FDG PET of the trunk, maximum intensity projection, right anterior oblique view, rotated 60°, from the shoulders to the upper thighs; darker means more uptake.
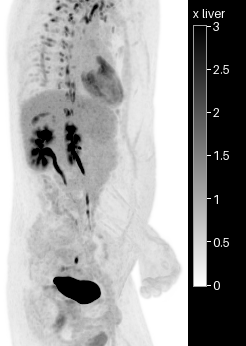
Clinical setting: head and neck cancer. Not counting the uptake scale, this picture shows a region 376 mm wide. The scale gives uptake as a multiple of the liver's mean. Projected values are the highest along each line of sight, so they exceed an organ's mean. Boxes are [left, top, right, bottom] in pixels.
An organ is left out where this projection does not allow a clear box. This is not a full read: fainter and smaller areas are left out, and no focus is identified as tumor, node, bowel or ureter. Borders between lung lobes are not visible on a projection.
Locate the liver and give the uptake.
At [18, 90, 117, 177]; projected value about 1.1 x the liver's mean.
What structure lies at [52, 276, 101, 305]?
Urinary bladder, peak above 3 times the liver's mean, the top of the scale.
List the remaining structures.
Heart: [68, 53, 125, 111]; peak uptake 2.6 times the liver's mean
Right kidney: [25, 116, 60, 174]; peak above 3 times the liver's mean, the top of the scale
Left kidney: [61, 113, 87, 170]; peak above 3 times the liver's mean, the top of the scale
A focus of increased uptake lies in the chest, left of the midline, at [88, 1, 99, 22]; peak above 3 times the liver's mean, the top of the scale. Focal uptake in the chest, right of the midline, at [55, 3, 68, 11]: peak uptake 2.9 times the liver's mean. A focus of increased uptake lies in the chest, near the midline, at [79, 11, 89, 25]; peak uptake 2.9 times the liver's mean. A focus of increased uptake lies in the lower neck or upper chest, left of the midline, at [73, 2, 78, 12]; peak uptake 2.7 times the liver's mean. There is a focus of increased uptake in the chest, left of the midline (peak uptake 2.7 times the liver's mean), at [67, 12, 73, 22]. A focus of increased uptake lies in the chest, left of the midline, at [64, 64, 70, 76]; peak uptake 2.7 times the liver's mean.
There is also increased uptake at [52, 276, 56, 283] on this projection (peak above 3 times the liver's mean, the top of the scale).